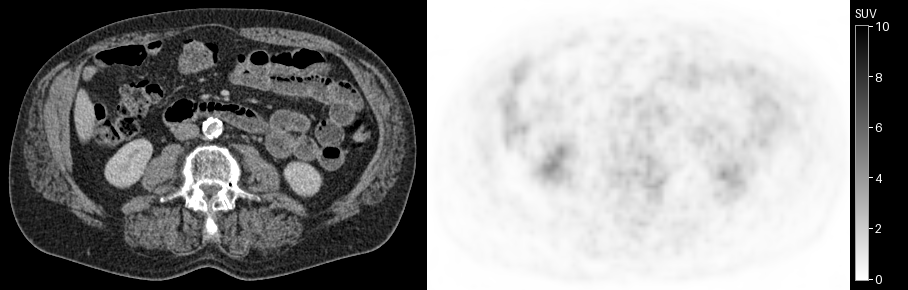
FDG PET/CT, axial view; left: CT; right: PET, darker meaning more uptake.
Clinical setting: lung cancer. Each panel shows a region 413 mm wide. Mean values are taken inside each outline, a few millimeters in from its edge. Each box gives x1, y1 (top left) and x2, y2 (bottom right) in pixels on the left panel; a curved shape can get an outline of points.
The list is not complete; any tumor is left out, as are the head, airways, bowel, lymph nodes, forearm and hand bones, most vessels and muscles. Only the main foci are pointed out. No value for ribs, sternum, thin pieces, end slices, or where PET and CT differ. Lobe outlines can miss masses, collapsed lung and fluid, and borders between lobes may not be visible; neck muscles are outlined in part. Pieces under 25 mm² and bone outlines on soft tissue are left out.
The slice passes through the abdomen.
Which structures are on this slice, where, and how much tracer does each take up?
Structures:
- Left kidney: x1=283 y1=162 x2=321 y2=195; SUVmean about 2.5
- Right kidney: x1=105 y1=139 x2=152 y2=186; SUVmean about 2.8
- Liver: x1=74 y1=90 x2=95 y2=140; SUVmean about 2.2
- Aorta: x1=203 y1=118 x2=221 y2=137; SUVmean about 1.4
- Inferior vena cava: x1=174 y1=122 x2=198 y2=140; SUVmean about 1.1
- Left deep back muscles: x1=220 y1=205 x2=295 y2=254; SUVmean about 0.7
- Right deep back muscles: x1=128 y1=205 x2=202 y2=252; SUVmean about 0.6
- Left psoas: x1=240 y1=147 x2=278 y2=190; SUVmean about 0.6
- Right psoas: x1=142 y1=145 x2=179 y2=189; SUVmean about 0.8
- Vertebrae (parts of two levels): x1=160 y1=147 x2=259 y2=207 and x1=194 y1=196 x2=205 y2=210 and x1=213 y1=198 x2=225 y2=209 and x1=206 y1=219 x2=216 y2=232; SUVmean about 1.9
Increased uptake in or close to the right kidney lies at x1=120 y1=162 x2=130 y2=171; peak SUV 4.5 in this picture.